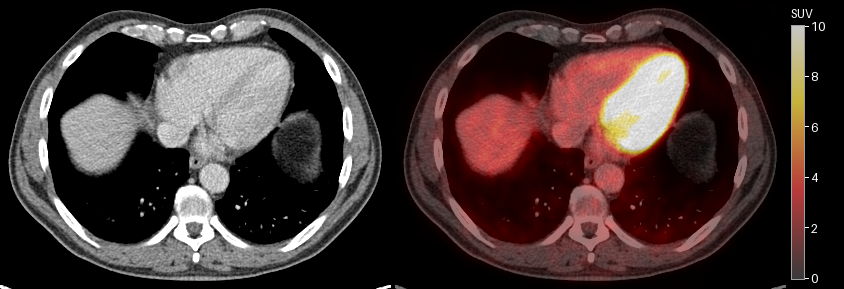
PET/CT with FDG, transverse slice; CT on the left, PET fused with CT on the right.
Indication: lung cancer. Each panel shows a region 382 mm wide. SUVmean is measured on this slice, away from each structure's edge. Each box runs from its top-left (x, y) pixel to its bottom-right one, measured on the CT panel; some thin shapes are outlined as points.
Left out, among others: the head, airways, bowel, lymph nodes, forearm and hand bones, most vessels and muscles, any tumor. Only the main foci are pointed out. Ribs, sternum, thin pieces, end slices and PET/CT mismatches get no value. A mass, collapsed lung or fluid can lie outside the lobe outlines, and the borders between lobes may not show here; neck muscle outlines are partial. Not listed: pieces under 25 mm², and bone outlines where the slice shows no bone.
Level of the lung bases and upper abdomen.
On this slice:
- Liver: (62, 96) to (132, 167); SUVmean 3.2
- Left lower lobe: (216, 97) to (343, 243); SUVmean 1.1, well below the liver
- Right lower lobe: (48, 120) to (187, 243); SUVmean 1.1, well below the liver
- Right middle lobe: (48, 33) to (158, 122); SUVmean 0.5, well below the liver
- Left upper lobe: (270, 30) to (336, 115); SUVmean 0.6, well below the liver
- Myocardium: outline (268, 51) (281, 53) (289, 60) (292, 67) (289, 95) (270, 132) (252, 146) (237, 149) (228, 142) (246, 136) (265, 118) (284, 84) (284, 63) (275, 58) (263, 62) (250, 77) (246, 89) (219, 116) (213, 127) (208, 122) (207, 111) (248, 63); above SUV 10, the top of the scale
- Left atrium: (199, 134) to (224, 150)
- Right atrium: (156, 82) to (201, 141); SUVmean 2.6, below the liver
- Left ventricle: (214, 59) to (284, 141); above SUV 10, the top of the scale
- Right ventricle: (171, 45) to (267, 112); SUVmean 3.2, similar to the liver
- Aorta: (199, 163) to (229, 192); SUVmean 2.6, below the liver
- Inferior vena cava: (157, 122) to (187, 147)
- Left deep back muscles: (202, 240) to (250, 266); SUVmean 1.1
- Right deep back muscles: (139, 240) to (190, 266); SUVmean 1.0
- Vertebrae (parts of three levels): (177, 187) to (202, 198) and (176, 224) to (186, 233) and (202, 225) to (212, 233) and (174, 233) to (213, 249) and (193, 253) to (198, 261)
- Right ribs: (63, 46) to (81, 67) and (40, 90) to (52, 118) and (40, 140) to (47, 170) and outline (56, 200) (78, 222) (85, 236) (99, 247) (80, 236) (66, 223) (57, 209) and (145, 216) to (176, 244)
- Left ribs: (325, 56) to (339, 82) and (342, 108) to (350, 139) and (339, 159) to (350, 187) and (212, 216) to (244, 247) and outline (322, 217) (323, 221) (303, 243) (289, 250) (280, 250) (289, 245) (297, 234)